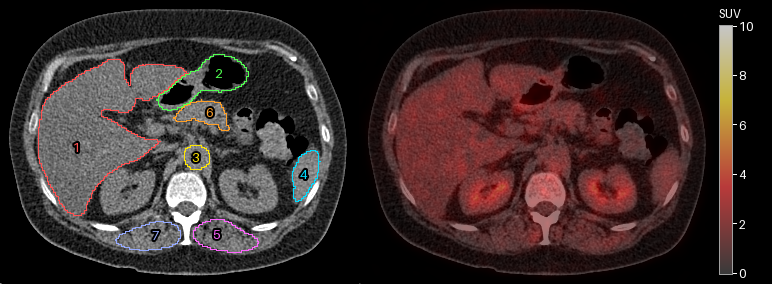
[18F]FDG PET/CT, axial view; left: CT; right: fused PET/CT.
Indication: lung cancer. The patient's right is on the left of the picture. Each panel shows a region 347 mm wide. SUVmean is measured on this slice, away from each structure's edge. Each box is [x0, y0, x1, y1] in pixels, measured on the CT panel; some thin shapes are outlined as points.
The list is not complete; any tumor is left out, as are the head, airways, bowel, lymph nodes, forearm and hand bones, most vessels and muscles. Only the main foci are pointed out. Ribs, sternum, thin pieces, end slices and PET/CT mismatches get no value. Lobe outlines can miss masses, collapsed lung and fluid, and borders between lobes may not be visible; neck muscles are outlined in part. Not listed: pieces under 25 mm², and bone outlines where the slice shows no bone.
The slice passes through the abdomen.
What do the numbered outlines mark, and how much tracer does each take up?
1: liver, SUVmean 1.9
2: stomach, SUVmean 0.7, well below the liver
3: aorta, SUVmean 1.8, similar to the liver
4: spleen, SUVmean 1.6, below the liver
5: left deep back muscles, SUVmean 1.3
6: pancreas, SUVmean 1.7, similar to the liver
7: right deep back muscles, SUVmean 1.3
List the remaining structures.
Left adrenal gland: [218, 148, 237, 156]
Left kidney: [219, 164, 277, 212]; SUVmean 2.4, above the liver
Right kidney: [99, 168, 155, 213]; SUVmean 2.6, above the liver
Inferior vena cava: [155, 142, 174, 150]
Portal and splenic vein: [145, 122, 164, 135] and [209, 125, 217, 133]
Vertebra: [165, 171, 206, 206] and outline 196,211 198,211 197,221 189,227 189,243 184,244 182,243 184,241 184,228 175,220 175,214 173,213 188,218; SUVmean 2.4
Right ribs: [30, 113, 38, 129] and [41, 178, 55, 203] and [92, 224, 117, 229]
Left ribs: [307, 85, 317, 98] and [322, 125, 328, 140] and [306, 181, 318, 203] and [253, 222, 277, 230]
On PET there is increased uptake at [138, 184, 145, 190], in or next to the right kidney (peak SUV 4.4 in this picture).